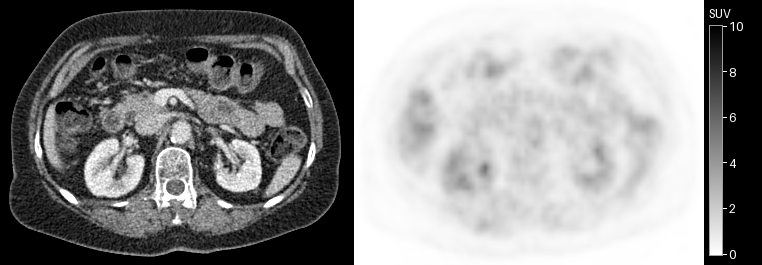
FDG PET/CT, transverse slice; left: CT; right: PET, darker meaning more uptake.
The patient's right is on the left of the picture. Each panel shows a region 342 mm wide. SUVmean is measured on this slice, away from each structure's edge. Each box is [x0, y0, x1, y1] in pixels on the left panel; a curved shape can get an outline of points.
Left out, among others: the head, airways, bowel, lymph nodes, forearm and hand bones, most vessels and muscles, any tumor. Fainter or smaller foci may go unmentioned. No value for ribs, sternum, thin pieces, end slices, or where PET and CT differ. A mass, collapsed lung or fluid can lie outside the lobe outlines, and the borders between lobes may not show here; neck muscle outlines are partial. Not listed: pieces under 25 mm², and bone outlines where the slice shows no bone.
Abdomen.
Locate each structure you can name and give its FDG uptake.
Left kidney [217, 139, 261, 190]: mean SUV 2.8. Right kidney, [84, 138, 144, 197], mean SUV 3.0. Liver, [43, 105, 60, 167], mean SUV 2.1. Pancreas, [117, 91, 162, 118] and [186, 90, 210, 113], mean SUV 1.8. Spleen, [266, 154, 301, 195], mean SUV 2.2. Aorta [171, 121, 191, 143]: mean SUV 2.2. The IVC is at [135, 114, 164, 133], mean SUV 1.9. Portal or splenic vein: [158, 88, 193, 106]. The left paraspinal muscles are at [185, 201, 247, 232], mean SUV 1.2. The right paraspinal muscles are at [97, 204, 171, 234], mean SUV 1.6. Vertebrae (parts of two levels) [148, 147, 196, 207] and [174, 218, 179, 223]: mean SUV 1.7. Right ribs: [35, 131, 40, 155] and [58, 187, 76, 203] and [114, 202, 127, 206]. Left ribs at [302, 88, 311, 106] and [308, 142, 314, 166] and [265, 195, 282, 206] and [220, 201, 231, 207].
On PET there is increased uptake at [106, 178, 110, 183] and [127, 164, 133, 174], in or next to the right kidney (brightest of these: SUV up to 5.5 here).